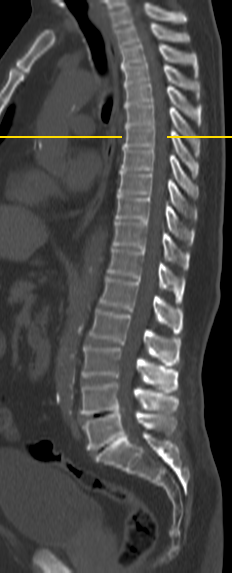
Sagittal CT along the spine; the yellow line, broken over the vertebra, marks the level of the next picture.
The line crosses the T7 vertebral body.
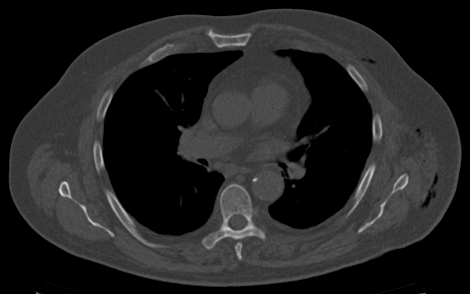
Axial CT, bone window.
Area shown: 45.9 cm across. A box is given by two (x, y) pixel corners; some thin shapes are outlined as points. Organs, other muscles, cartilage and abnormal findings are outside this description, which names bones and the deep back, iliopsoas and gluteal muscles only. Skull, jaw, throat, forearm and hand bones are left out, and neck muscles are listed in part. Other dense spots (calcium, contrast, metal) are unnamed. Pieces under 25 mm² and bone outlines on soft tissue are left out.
Part of T6 at (235, 241)-(242, 257). T7 vertebra at outline (230, 184) (242, 186) (248, 193) (252, 223) (265, 232) (265, 240) (257, 236) (237, 239) (226, 236) (211, 248) (206, 248) (204, 238) (223, 225) (219, 200). The left 5th rib is at (347, 66)-(366, 91). The left 6th rib is at (373, 115)-(382, 142). Left 7th rib at outline (372, 166) (374, 166) (374, 169) (365, 192) (346, 217) (355, 202) (356, 190) (367, 170). Right 4th rib: (144, 51)-(157, 62). Right 5th rib: (96, 90)-(111, 120). Right 6th rib at (93, 143)-(103, 172). Right 7th rib: outline (107, 192) (111, 193) (125, 210) (144, 240) (163, 246) (146, 245) (133, 236) (113, 211). The sternum is at (212, 32)-(251, 47). The left scapula is at outline (403, 174) (407, 176) (406, 185) (391, 195) (391, 199) (386, 201) (383, 211) (377, 219) (359, 231) (361, 227) (377, 216) (380, 206) (385, 200) (383, 195) (390, 194) (394, 183). Right scapula at outline (63, 181) (67, 182) (72, 197) (85, 207) (89, 217) (108, 229) (112, 235) (103, 228) (93, 225) (77, 203) (60, 194) (59, 186). Left deep back muscles: (244, 240)-(288, 259). Right deep back muscles at (189, 241)-(232, 265).